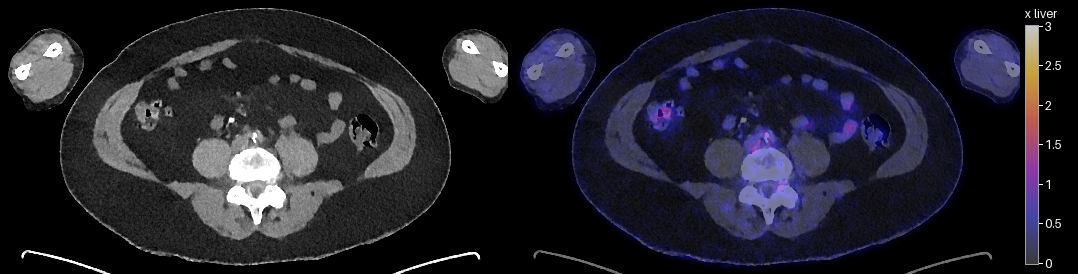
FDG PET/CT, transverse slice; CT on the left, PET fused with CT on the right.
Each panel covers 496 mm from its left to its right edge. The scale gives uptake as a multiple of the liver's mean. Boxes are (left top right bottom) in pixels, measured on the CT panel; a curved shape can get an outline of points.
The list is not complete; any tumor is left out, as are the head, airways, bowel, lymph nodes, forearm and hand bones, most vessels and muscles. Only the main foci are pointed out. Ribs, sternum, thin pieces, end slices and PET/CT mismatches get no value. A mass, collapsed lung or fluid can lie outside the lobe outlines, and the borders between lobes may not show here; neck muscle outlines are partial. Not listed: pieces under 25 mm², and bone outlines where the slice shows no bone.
Abdomen.
On this slice:
- Left common iliac artery: (254 133 263 141)
- Right common iliac artery: (245 130 255 138)
- Left deep back muscles: (265 188 318 235); mean uptake 0.2 times the liver's
- Right deep back muscles: (193 191 250 236); mean uptake 0.3 times the liver's
- Left psoas: (277 136 315 175); mean uptake 0.1 times the liver's
- Right psoas: (196 139 230 176); mean uptake 0.1 times the liver's
- Vertebrae (parts of two levels): (230 148 279 181) and (267 184 284 204) and (227 187 243 201) and (234 190 281 223); mean uptake 0.4 times the liver's